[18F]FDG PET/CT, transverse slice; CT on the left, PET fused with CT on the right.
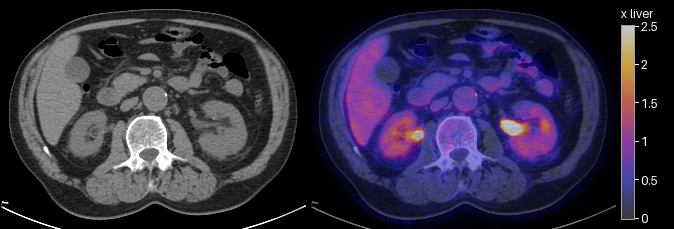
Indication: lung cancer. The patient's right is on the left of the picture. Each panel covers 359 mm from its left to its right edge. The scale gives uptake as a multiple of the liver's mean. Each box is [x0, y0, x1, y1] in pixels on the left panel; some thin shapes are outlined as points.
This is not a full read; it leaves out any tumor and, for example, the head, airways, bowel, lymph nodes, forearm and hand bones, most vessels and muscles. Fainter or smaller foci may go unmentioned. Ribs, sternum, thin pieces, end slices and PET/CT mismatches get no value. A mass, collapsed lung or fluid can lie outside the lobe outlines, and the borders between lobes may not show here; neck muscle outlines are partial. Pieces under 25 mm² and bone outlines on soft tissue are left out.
Abdominal level.
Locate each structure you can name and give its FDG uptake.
Structures:
- Gallbladder: [65, 56, 89, 82]; mean uptake 0.3 times the liver's
- Left kidney: [198, 101, 247, 156]; mean uptake 1.1 times the liver's
- Right kidney: [69, 110, 106, 156]; mean uptake 1.2 times the liver's
- Liver: [37, 36, 82, 145]; here 1.0 times the whole liver's mean
- Pancreas: [112, 73, 146, 94]; mean uptake 0.6 times the liver's
- Aorta: [143, 86, 166, 110]; mean uptake 0.7 times the liver's
- Inferior vena cava: [120, 97, 137, 110]
- Left deep back muscles: [157, 165, 212, 200]; mean uptake 0.3 times the liver's
- Right deep back muscles: [89, 170, 146, 202]; mean uptake 0.3 times the liver's
- Left psoas: [170, 122, 191, 155]; mean uptake 0.2 times the liver's
- Right psoas: [111, 125, 125, 160]; mean uptake 0.4 times the liver's
- Vertebra: [114, 116, 183, 170]; mean uptake 0.7 times the liver's
On PET there is increased uptake at [190, 120, 214, 135], in or next to the left kidney (peak above 2.5 times the liver's mean, the top of the scale). On PET there is increased uptake at [102, 130, 112, 140], in or next to the right kidney (peak above 2.5 times the liver's mean, the top of the scale).